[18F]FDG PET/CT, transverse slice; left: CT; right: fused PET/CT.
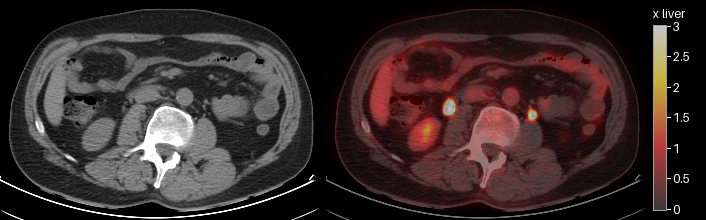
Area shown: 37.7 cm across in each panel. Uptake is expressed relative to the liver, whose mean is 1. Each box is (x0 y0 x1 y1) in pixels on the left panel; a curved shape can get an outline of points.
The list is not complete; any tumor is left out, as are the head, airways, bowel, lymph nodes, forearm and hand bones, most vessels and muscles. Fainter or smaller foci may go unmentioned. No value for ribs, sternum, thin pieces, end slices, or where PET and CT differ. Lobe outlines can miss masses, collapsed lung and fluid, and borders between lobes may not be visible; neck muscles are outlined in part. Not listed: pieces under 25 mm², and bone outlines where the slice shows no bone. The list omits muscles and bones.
The slice passes through the abdomen.
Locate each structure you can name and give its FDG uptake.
Right kidney, (81 117 115 150), mean uptake 1.2 times the liver's. The liver is at (43 55 66 125), here 0.9 times the whole liver's mean. The aorta is at (176 89 193 106), mean uptake 0.7 times the liver's. Inferior vena cava at (136 89 160 102).
There is also increased uptake at (202 110 210 118) (peak over 3 x liver, where the scale ends), outside the named organs. Uptake is also increased at (117 99 129 114) (peak over 3 x liver, where the scale ends).